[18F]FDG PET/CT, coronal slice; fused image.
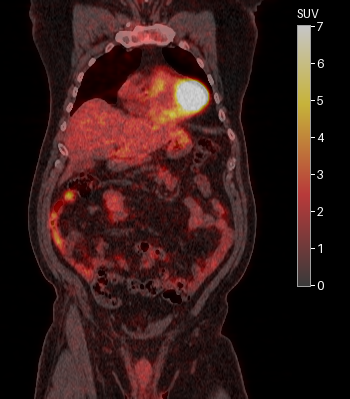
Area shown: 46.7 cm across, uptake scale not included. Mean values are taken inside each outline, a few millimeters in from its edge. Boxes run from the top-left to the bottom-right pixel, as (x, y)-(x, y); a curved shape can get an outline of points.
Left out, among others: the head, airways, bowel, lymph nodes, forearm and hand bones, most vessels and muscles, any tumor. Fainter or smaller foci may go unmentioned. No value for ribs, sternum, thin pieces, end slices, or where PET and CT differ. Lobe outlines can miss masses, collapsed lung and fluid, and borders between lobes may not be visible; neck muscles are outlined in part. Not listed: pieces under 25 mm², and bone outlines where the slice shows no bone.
The plane lies in the front part of the trunk.
The gallbladder is at (74, 159)-(95, 171), mean SUV 1.4. Liver, (58, 99)-(184, 184), mean SUV 2.2. Middle lobe of the right lung (71, 79)-(123, 113): mean SUV 0.5. Upper lobe of the left lung outline (177, 47) (191, 54) (203, 71) (211, 91) (208, 91) (201, 81) (178, 72) (167, 61) (164, 57) (163, 49) (176, 49): mean SUV 0.4. The upper lobe of the right lung is at (82, 47)-(139, 80), mean SUV 0.5. Pancreas at (133, 165)-(160, 173). Stomach with its contents (166, 135)-(191, 158) and (110, 155)-(150, 169): mean SUV 2.2. The heart muscle is at (174, 82)-(204, 113), above the display maximum of SUV 7. Right atrium (117, 79)-(136, 106): mean SUV 2.2. Left ventricle: (190, 96)-(196, 102). Right ventricle, (136, 71)-(192, 123), mean SUV 2.9. The portal or splenic vein is at (116, 142)-(122, 145). Sternum at (129, 24)-(167, 46). Right ribs at (115, 32)-(122, 42) and (105, 43)-(112, 51) and (88, 58)-(93, 65) and (77, 73)-(83, 81) and (73, 88)-(76, 96) and (66, 103)-(72, 111) and (61, 122)-(64, 130) and (58, 142)-(67, 154) and (55, 159)-(58, 164). Left ribs: (171, 32)-(173, 36) and (179, 41)-(187, 50) and (197, 58)-(203, 66) and (207, 75)-(212, 85) and (214, 94)-(218, 102) and (218, 111)-(224, 121) and (228, 129)-(234, 138) and (230, 163)-(234, 168).
There is also increased uptake at (66, 193)-(71, 198) and (57, 238)-(58, 243) (highest among them: SUV up to 4.9 here), outside the named organs.